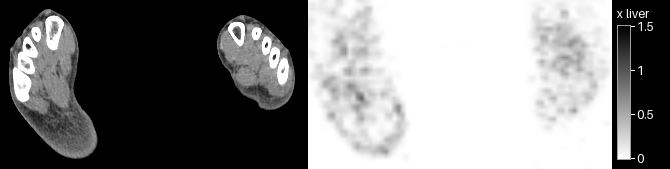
PET/CT with FDG, axial view; left: CT; right: PET, darker meaning more uptake.
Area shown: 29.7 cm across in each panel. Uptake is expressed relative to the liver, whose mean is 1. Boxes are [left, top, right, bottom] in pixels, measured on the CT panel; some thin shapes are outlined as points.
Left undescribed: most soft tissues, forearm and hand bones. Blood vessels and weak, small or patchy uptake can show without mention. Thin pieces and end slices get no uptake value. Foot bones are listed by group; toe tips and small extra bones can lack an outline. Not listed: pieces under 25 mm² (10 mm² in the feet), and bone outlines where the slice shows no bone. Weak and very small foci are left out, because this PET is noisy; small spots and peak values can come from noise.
The slice passes through the ankles or feet.
On this slice:
- Left metatarsal bones: outline 254,28 259,28 261,35 269,38 280,57 287,61 287,76 282,85 277,80 276,70 270,67 269,59 262,51 261,40 252,37 and [228, 22, 245, 45]; mean uptake 0.3 times the liver's
- Right metatarsal bones: [13, 27, 41, 100] and [45, 16, 63, 50]; mean uptake 0.3 times the liver's